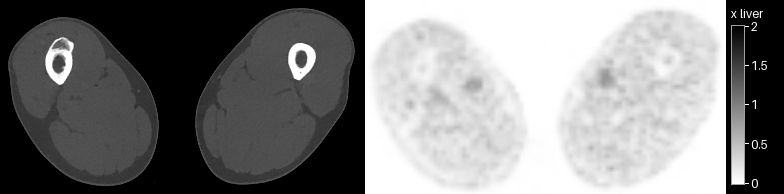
[18F]FDG PET/CT, axial view (bone window); CT on the left, PET in inverted gray scale on the right.
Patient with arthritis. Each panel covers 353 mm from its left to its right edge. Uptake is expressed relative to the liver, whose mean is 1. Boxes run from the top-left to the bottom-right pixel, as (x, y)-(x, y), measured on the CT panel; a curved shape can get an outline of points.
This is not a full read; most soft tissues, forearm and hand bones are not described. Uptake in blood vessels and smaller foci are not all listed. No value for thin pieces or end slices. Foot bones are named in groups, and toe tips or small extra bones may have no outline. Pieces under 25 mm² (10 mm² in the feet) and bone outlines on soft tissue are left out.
Thighs.
Anatomy and uptake:
- Left femur: (288, 40)-(316, 79); about 0.2 x liver
- Right femur: (45, 36)-(73, 84); about 0.2 x liver